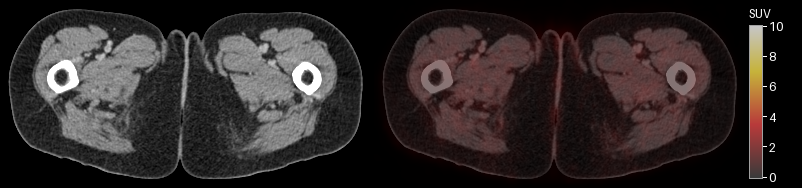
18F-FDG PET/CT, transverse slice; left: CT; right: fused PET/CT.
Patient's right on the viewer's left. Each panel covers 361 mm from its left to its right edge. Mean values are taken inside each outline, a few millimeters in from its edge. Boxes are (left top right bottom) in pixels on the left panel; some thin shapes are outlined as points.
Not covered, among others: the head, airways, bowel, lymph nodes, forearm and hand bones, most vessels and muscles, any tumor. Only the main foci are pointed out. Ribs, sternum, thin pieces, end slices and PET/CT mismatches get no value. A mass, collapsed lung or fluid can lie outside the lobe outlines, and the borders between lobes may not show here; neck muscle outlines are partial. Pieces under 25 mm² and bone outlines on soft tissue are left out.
Upper thighs.
[{"structure": "left gluteus maximus", "location": "(256 104 314 148)", "uptake": "mean SUV 0.7"}, {"structure": "right gluteus maximus", "location": "(59 107 126 149)", "uptake": "mean SUV 0.7"}, {"structure": "left femur", "location": "(292 61 321 94)", "uptake": "mean SUV 0.5"}, {"structure": "right femur", "location": "(47 60 78 92)", "uptake": "mean SUV 0.6"}]